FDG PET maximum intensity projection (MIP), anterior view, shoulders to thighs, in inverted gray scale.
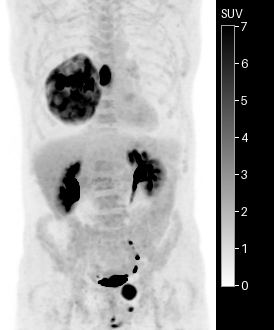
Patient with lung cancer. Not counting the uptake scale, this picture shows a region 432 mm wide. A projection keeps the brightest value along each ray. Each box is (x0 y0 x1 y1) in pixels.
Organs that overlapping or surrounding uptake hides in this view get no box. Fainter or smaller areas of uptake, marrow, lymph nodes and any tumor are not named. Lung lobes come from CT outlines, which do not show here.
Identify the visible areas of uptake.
[{"structure": "heart", "location": "(85 80 160 142)", "uptake": "peak SUV 2.7 in this picture"}, {"structure": "liver", "location": "(31 132 144 226)", "uptake": "projected value about SUV 2.2"}, {"structure": "spleen", "location": "(126 137 181 174)", "uptake": "projected value about SUV 3.0"}, {"structure": "left kidney", "location": "(126 155 170 211)", "uptake": "peak above SUV 7, the top of the scale"}, {"structure": "right kidney", "location": "(50 163 83 219)", "uptake": "peak above SUV 7, the top of the scale"}, {"structure": "urinary bladder", "location": "(96 271 128 291)", "uptake": "peak above SUV 7, the top of the scale"}]
An area of increased uptake lies in the chest, covering (44 53 114 125); peak above SUV 7, the top of the scale. There is a focus of increased uptake in the region below the hip bones, near the midline (peak above SUV 7, the top of the scale), at (110 323 119 327).
Further increased uptake at (120 283 137 300), (132 264 137 274) and (134 253 139 260) (brightest of these: peak above SUV 7, the top of the scale) lies outside the named organs, though on this projection it may overlap them.